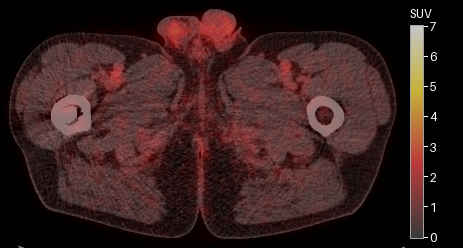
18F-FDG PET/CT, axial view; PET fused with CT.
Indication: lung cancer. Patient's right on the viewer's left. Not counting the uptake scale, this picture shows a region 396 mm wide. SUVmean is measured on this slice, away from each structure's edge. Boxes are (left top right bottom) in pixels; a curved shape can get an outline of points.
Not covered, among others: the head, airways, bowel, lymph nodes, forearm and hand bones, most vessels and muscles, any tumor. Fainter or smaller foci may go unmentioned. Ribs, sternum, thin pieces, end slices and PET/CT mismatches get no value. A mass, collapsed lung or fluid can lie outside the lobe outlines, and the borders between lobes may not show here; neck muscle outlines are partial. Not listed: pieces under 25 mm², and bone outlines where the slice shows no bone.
Level of the upper thighs, below the pelvic bones.
On this slice:
- Left gluteus maximus: (239 161 338 221); mean SUV 0.6
- Right gluteus maximus: (61 158 161 220); mean SUV 0.7
- Left femur: (307 95 343 135); mean SUV 0.8
- Right femur: (51 94 90 135); mean SUV 0.8